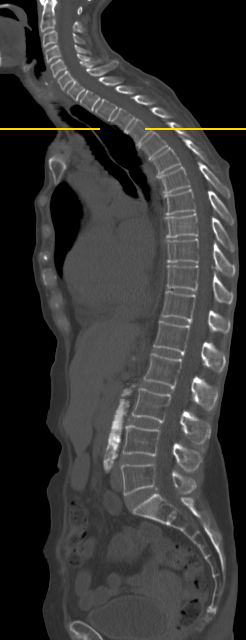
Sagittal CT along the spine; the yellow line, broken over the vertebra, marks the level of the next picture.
The line runs through the body of T4.
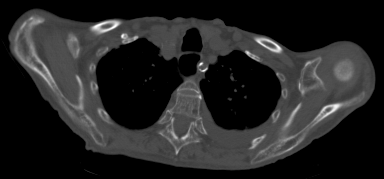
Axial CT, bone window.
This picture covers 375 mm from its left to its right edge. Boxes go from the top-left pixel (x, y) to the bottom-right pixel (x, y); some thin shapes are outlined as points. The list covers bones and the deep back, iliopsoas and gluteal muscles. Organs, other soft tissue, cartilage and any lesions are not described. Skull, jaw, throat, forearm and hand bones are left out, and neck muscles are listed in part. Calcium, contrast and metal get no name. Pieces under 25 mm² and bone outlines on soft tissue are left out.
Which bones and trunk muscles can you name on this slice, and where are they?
The part of T3 is at (178, 80) to (199, 91). T4 at (171, 92) to (200, 117). The part of T5 is at outline (172, 117) (173, 133) (178, 138) (188, 133) (191, 121) (197, 137) (197, 142) (181, 146) (177, 154) (172, 144) (160, 133) (165, 130). Left rib 1: (245, 51) to (262, 60). The left rib 2 is at (277, 72) to (285, 80). Left rib 3: (281, 87) to (287, 97). The left rib 4 is at (272, 109) to (280, 122). Left rib 5: (251, 135) to (265, 148) and (198, 120) to (206, 133). Right rib 1: (121, 35) to (137, 42). The right rib 2 is at (97, 46) to (108, 54). Right rib 3 at (89, 63) to (94, 71). The right rib 4 is at (91, 81) to (96, 93). Right rib 5: (97, 107) to (110, 122) and (159, 110) to (170, 122). The left clavicle is at (254, 36) to (284, 55). The right clavicle is at (88, 20) to (121, 35). Left humerus at (330, 56) to (358, 87). Left scapula at outline (359, 93) (359, 99) (321, 120) (290, 149) (262, 160) (255, 159) (258, 148) (254, 145) (260, 142) (267, 145) (277, 139) (282, 123) (300, 104) (289, 129) (291, 132) (305, 126) (321, 107) and (298, 57) to (325, 95). The right scapula is at outline (34, 16) (43, 20) (36, 48) (40, 59) (71, 101) (78, 96) (75, 77) (80, 79) (86, 91) (86, 112) (102, 136) (100, 144) (70, 116) (48, 84) (17, 55) (16, 35) (23, 23) and (60, 29) to (79, 57). Left paraspinal muscles at (181, 144) to (208, 162). Right paraspinal muscles: (148, 138) to (171, 157).